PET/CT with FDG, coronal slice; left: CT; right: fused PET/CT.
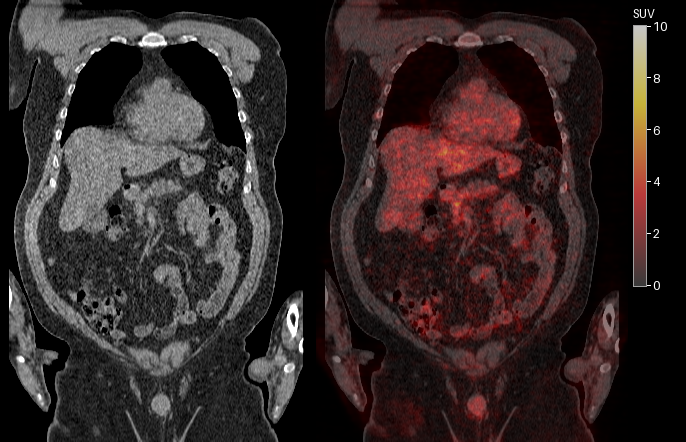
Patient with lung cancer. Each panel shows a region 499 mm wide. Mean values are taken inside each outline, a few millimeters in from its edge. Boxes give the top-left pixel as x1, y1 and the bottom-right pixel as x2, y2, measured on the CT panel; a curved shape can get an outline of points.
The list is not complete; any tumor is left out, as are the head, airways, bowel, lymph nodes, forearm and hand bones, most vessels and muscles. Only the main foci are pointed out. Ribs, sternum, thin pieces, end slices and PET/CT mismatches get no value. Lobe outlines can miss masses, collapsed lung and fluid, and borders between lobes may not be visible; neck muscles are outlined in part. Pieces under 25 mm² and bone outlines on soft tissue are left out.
The plane lies in the front part of the trunk.
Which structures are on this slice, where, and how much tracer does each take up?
Outlined structures:
Gallbladder: x1=82 y1=204 x2=107 y2=233; mean SUV 2.0, similar to the liver
Liver: x1=58 y1=127 x2=184 y2=231; mean SUV 2.2
Middle lobe of the right lung: x1=61 y1=90 x2=121 y2=143; mean SUV 0.4, well below the liver
Upper lobe of the left lung: x1=161 y1=41 x2=245 y2=149; mean SUV 0.5, well below the liver
Upper lobe of the right lung: x1=72 y1=43 x2=140 y2=96; mean SUV 0.4, well below the liver
Pancreas: outline 159,178 172,180 173,182 177,178 182,188 159,196 151,196 140,212 139,222 136,222 136,210 134,209 136,197; mean SUV 2.0 away from the focus, similar to the liver
Stomach with its contents: x1=179 y1=154 x2=204 y2=175 and x1=129 y1=189 x2=135 y2=196; mean SUV 2.3; in or next to it: SUV up to 4.2 here
Heart muscle: x1=160 y1=92 x2=205 y2=139; mean SUV 1.9, similar to the liver
Left ventricle: x1=171 y1=99 x2=199 y2=134; mean SUV 2.1, similar to the liver
Right ventricle: x1=127 y1=79 x2=171 y2=143; mean SUV 1.9, similar to the liver
Sternum: x1=141 y1=32 x2=164 y2=46
Right ribs: x1=110 y1=37 x2=115 y2=40 and x1=91 y1=49 x2=99 y2=53 and x1=75 y1=64 x2=84 y2=72 and x1=68 y1=84 x2=74 y2=95 and x1=61 y1=109 x2=65 y2=117 and x1=56 y1=129 x2=60 y2=139 and x1=53 y1=157 x2=57 y2=166 and x1=49 y1=178 x2=54 y2=186
Left ribs: x1=183 y1=36 x2=196 y2=42 and x1=208 y1=49 x2=217 y2=55 and x1=223 y1=66 x2=231 y2=76 and x1=232 y1=88 x2=239 y2=96 and x1=238 y1=112 x2=245 y2=121 and x1=244 y1=133 x2=249 y2=141 and x1=247 y1=161 x2=250 y2=171 and x1=244 y1=182 x2=250 y2=192
Focal uptake in the pancreas, at x1=141 y1=202 x2=144 y2=205: SUV up to 5.5 here.